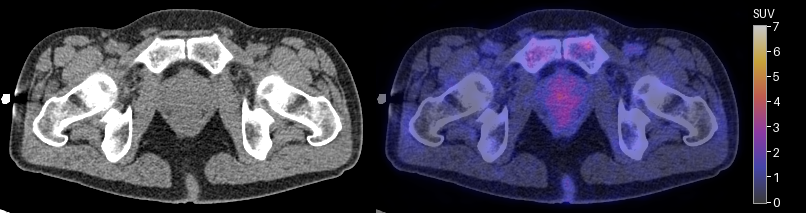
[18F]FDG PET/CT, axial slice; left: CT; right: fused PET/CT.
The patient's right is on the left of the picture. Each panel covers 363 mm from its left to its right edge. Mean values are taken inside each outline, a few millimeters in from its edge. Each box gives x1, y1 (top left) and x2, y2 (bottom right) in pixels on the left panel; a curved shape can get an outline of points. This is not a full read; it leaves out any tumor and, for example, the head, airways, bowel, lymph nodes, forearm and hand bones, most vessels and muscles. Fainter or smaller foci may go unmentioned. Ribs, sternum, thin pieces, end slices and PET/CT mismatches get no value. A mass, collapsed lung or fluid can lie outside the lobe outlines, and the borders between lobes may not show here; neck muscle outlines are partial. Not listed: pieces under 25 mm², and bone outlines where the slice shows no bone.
Pelvic level.
Outlined structures:
Left femoral artery: x1=258 y1=43 x2=267 y2=55
Right femoral artery: x1=106 y1=40 x2=116 y2=52
Left femoral vein: x1=246 y1=43 x2=257 y2=55
Right femoral vein: x1=115 y1=43 x2=127 y2=52
Left gluteus maximus: x1=208 y1=145 x2=347 y2=182; SUVmean 0.6
Right gluteus maximus: x1=27 y1=145 x2=168 y2=186; SUVmean 0.6
Left iliopsoas: x1=271 y1=46 x2=308 y2=84; SUVmean 0.8
Right iliopsoas: x1=66 y1=46 x2=103 y2=75; SUVmean 0.9
Left ischium: x1=241 y1=100 x2=273 y2=159; SUVmean 1.2
Left pubic bone: x1=188 y1=36 x2=231 y2=73; SUVmean 1.8
Right ischium: x1=101 y1=108 x2=131 y2=161; SUVmean 1.0
Right pubic bone: x1=137 y1=37 x2=183 y2=72; SUVmean 2.0
Left femur: x1=258 y1=75 x2=341 y2=146; SUVmean 0.7
Right femur: x1=33 y1=73 x2=115 y2=146; SUVmean 0.6